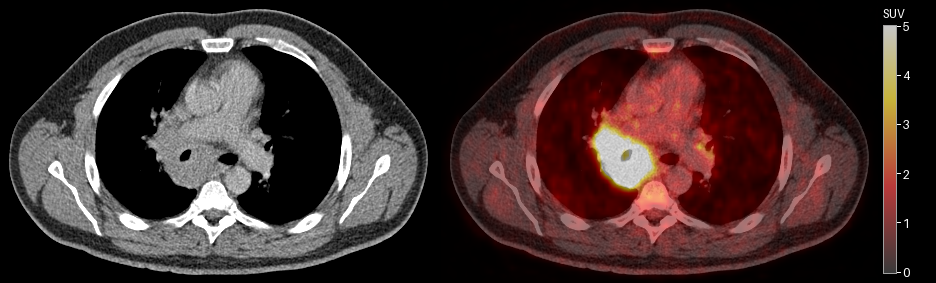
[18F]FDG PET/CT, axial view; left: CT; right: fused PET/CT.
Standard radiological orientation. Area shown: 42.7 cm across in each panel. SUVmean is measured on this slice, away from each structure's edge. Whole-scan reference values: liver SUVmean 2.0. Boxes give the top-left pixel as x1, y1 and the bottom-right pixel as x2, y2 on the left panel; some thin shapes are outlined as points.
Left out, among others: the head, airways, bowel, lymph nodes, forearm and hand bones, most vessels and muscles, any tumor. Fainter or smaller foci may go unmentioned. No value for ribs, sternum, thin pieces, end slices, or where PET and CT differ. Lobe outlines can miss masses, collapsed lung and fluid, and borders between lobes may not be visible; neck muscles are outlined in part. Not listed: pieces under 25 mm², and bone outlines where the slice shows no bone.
Chest.
Structures:
- Lower lobe of the left lung: x1=238 y1=168 x2=331 y2=222; mean SUV 0.8, below the liver
- Lower lobe of the right lung: x1=123 y1=193 x2=189 y2=218
- Upper lobe of the left lung: x1=244 y1=47 x2=340 y2=181; mean SUV 0.8, below the liver
- Upper lobe of the right lung: x1=96 y1=50 x2=205 y2=203; mean SUV 0.8, below the liver
- Aorta: x1=184 y1=83 x2=219 y2=115 and x1=224 y1=167 x2=251 y2=193; mean SUV 1.4, below the liver
- Pulmonary artery: outline 233,62 249,68 256,80 251,101 240,119 240,129 269,157 266,167 249,166 220,138 189,141 177,138 177,131 184,123 221,109 220,74; mean SUV 1.5, below the liver
- Left paraspinal muscles: x1=218 y1=228 x2=262 y2=253; mean SUV 0.8
- Right paraspinal muscles: x1=167 y1=228 x2=206 y2=250; mean SUV 0.7
- Left scapula: outline 385,155 389,157 387,169 371,182 349,213 341,220 352,199 367,186 377,161
- Right scapula: outline 55,161 60,164 64,178 75,188 80,202 95,220 98,231 77,203 71,189 49,171 50,165
- Sternum: x1=202 y1=38 x2=233 y2=52
- Vertebrae (parts of two levels): x1=197 y1=180 x2=231 y2=210 and x1=197 y1=216 x2=206 y2=223 and x1=220 y1=216 x2=231 y2=223 and outline 195,217 209,227 217,227 223,222 228,222 232,219 234,221 229,226 224,227 216,238 210,241 209,233 203,227 193,223; mean SUV 2.3
- Right ribs: x1=93 y1=76 x2=119 y2=115 and x1=86 y1=156 x2=99 y2=193 and x1=167 y1=203 x2=198 y2=226 and x1=121 y1=214 x2=148 y2=229
- Left ribs: x1=283 y1=45 x2=317 y2=70 and x1=338 y1=136 x2=349 y2=190 and outline 232,203 242,214 263,223 265,228 249,226 236,218 230,212 and x1=289 y1=214 x2=320 y2=232
An area of increased uptake lies in the chest, right of the midline, next to the pulmonary artery, covering x1=151 y1=123 x2=215 y2=190; peak above the display maximum of SUV 5.